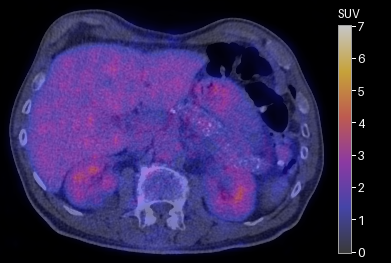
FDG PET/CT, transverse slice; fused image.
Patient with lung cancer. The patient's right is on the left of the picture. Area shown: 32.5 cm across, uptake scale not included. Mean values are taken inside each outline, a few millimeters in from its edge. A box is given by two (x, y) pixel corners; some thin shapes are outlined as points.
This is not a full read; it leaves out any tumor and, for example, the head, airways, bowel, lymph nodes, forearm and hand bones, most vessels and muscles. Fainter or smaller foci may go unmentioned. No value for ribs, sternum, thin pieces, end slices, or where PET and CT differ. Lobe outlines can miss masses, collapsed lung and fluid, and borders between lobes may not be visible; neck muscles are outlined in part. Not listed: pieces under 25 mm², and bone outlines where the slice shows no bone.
Abdomen.
Left adrenal gland: (190, 143)-(198, 151). Left kidney (203, 172)-(255, 219): SUVmean 2.5. The right kidney is at (65, 155)-(115, 207), SUVmean 2.5. Liver, (28, 43)-(207, 191), SUVmean 2.2. The pancreas is at (186, 105)-(219, 139) and (150, 114)-(162, 127), SUVmean 2.0. Spleen (263, 178)-(289, 207): SUVmean 1.2. Stomach (196, 77)-(261, 156): SUVmean 2.0. Aorta, (154, 135)-(181, 159), SUVmean 1.9. The inferior vena cava is at (128, 132)-(152, 150), SUVmean 1.9. Portal and splenic vein: (136, 115)-(156, 125). Left deep back muscles (168, 218)-(232, 247): SUVmean 0.7. Right deep back muscles, (86, 220)-(155, 245), SUVmean 0.8. Left psoas: (190, 177)-(201, 207). Right psoas, (119, 171)-(133, 205), SUVmean 1.1. The vertebrae (parts of two levels) are at (123, 166)-(187, 228) and (148, 215)-(155, 224) and (168, 217)-(173, 227), SUVmean 1.4. Right ribs: (33, 75)-(44, 90) and (22, 100)-(30, 113) and (20, 129)-(25, 144) and (34, 172)-(44, 188) and (65, 206)-(81, 214). The left ribs are at (302, 125)-(309, 136) and (300, 146)-(307, 157) and (291, 181)-(299, 196) and (245, 217)-(262, 224).